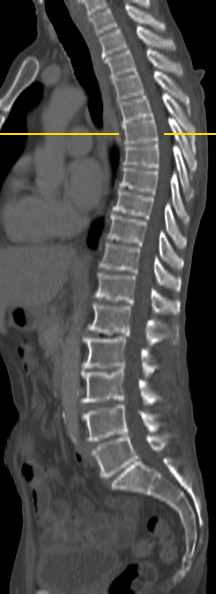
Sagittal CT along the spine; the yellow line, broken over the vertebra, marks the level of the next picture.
Level: T6.
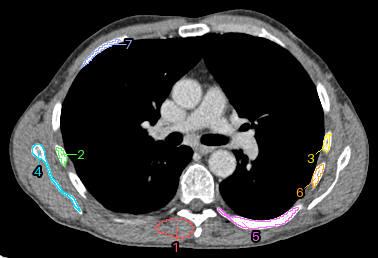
Axial CT, soft-tissue window.
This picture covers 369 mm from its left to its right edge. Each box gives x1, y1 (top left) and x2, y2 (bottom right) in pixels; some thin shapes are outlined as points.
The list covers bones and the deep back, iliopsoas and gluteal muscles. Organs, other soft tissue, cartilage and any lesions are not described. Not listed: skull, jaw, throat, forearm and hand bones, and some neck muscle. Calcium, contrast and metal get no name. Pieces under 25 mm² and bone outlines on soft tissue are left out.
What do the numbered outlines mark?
1: right deep back muscles
2: right 5th rib
3: left 5th rib
4: right scapula
5: left 7th rib
6: left 6th rib
7: right 3rd rib
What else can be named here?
Part of T5: x1=195 y1=228 x2=200 y2=237
T6 vertebra: x1=182 y1=165 x2=212 y2=203 and x1=178 y1=210 x2=215 y2=224
Left 3rd rib: x1=262 y1=31 x2=285 y2=47
Left 4th rib: x1=318 y1=85 x2=328 y2=110
Right 4th rib: x1=53 y1=104 x2=60 y2=130
Right 6th rib: x1=70 y1=174 x2=84 y2=197
Sternum: x1=179 y1=24 x2=207 y2=36
Left scapula: outline 347,147 350,152 349,158 339,171 335,183 319,201 309,207 334,181 338,159
Left deep back muscles: x1=204 y1=219 x2=235 y2=238